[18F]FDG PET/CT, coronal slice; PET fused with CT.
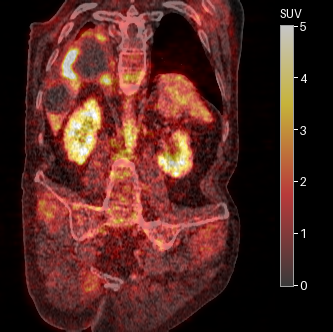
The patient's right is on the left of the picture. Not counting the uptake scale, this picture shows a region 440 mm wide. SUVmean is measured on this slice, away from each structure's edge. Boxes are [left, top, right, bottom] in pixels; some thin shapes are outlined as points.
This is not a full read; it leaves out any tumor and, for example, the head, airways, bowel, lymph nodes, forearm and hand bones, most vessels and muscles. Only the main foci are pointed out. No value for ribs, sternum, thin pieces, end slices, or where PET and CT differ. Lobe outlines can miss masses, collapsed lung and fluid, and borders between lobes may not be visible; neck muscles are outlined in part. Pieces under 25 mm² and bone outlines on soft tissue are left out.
The plane lies in the back part of the trunk.
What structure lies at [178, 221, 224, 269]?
Left gluteus medius, SUVmean about 1.4.
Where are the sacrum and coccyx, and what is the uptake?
At [81, 203, 157, 237] and outline 91,266 98,272 122,279 122,282 116,290 110,286 104,286 105,279 95,275; SUVmean about 1.8.
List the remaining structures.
Right lower lobe: [80, 23, 91, 31]
Right ribs: outline 83,4 94,4 94,7 81,10 74,18 71,18 74,11 and [93, 11, 105, 20] and [58, 23, 72, 42] and [46, 49, 58, 70] and [36, 90, 41, 106] and [39, 133, 41, 142]
Left deep back muscles: [135, 0, 153, 10]; SUVmean about 0.8
Left gluteus maximus: [116, 270, 209, 329]; SUVmean about 0.7
Left kidney: [156, 129, 191, 177]; SUVmean about 3.6
Left lower lobe: [151, 15, 221, 112]; SUVmean about 0.3
Spleen: [158, 73, 211, 121]; SUVmean about 2.2
Right deep back muscles: [106, 0, 127, 12]; SUVmean about 0.8
Left hip bone: outline 217,203 225,204 227,217 216,218 215,220 208,220 201,224 192,224 182,228 174,236 168,248 159,248 151,241 150,236 158,221 166,221 174,225 187,219 206,216; SUVmean about 1.4
Right iliacus: [49, 182, 78, 200]; SUVmean about 1.0
Right kidney: [64, 99, 100, 162]; SUVmean about 4.0
Right gluteus maximus: [35, 234, 96, 307]; SUVmean about 1.0
Right gluteus medius: [36, 186, 66, 239]; SUVmean about 1.7
Aorta: [122, 99, 137, 151]; SUVmean about 3.1
Right psoas: [83, 133, 107, 188]; SUVmean about 1.3
Left iliopsoas: outline 146,148 151,148 155,158 155,166 162,176 168,199 167,209 174,210 180,206 212,204 212,209 207,215 184,218 174,222 169,222 163,218 147,198 144,178 141,172 142,159; SUVmean about 1.1
Liver: [46, 107, 69, 134] and [56, 81, 78, 100]
Left gluteus minimus: [185, 229, 190, 233]
Left ribs: outline 167,2 182,2 192,9 199,23 195,22 185,12 181,12 173,7 166,7 164,4 and [152, 11, 162, 20] and [198, 30, 209, 52] and [215, 69, 223, 95] and [224, 122, 227, 140]
Right hip bone: outline 37,171 42,171 45,181 60,197 72,203 81,203 80,207 85,219 86,237 80,241 74,239 70,230 67,206 60,202 41,183 35,181 34,178; SUVmean about 1.5
Vertebrae (parts of 9 levels): [126, 6, 137, 14] and [111, 11, 149, 27] and [119, 26, 144, 50] and [118, 53, 144, 70] and [118, 69, 144, 87] and [123, 88, 136, 95] and [113, 158, 132, 168] and [105, 165, 137, 185] and [105, 184, 140, 205]; SUVmean about 1.9
Left adrenal gland: [154, 105, 155, 110]
Left scapula: [202, 0, 213, 12]; SUVmean about 1.3
On PET there is increased uptake at [161, 159, 163, 162], [169, 161, 175, 166] and [179, 161, 183, 164], in or next to the left kidney (brightest of these: peak over SUV 5, where the scale ends). On PET there is increased uptake at [73, 122, 79, 128], [79, 148, 86, 155] and [84, 111, 96, 117], in or next to the right kidney (brightest of these: peak over SUV 5, where the scale ends).
There is a focus of increased uptake in the chest, right of the midline (peak over SUV 5, where the scale ends), at [63, 51, 75, 78].